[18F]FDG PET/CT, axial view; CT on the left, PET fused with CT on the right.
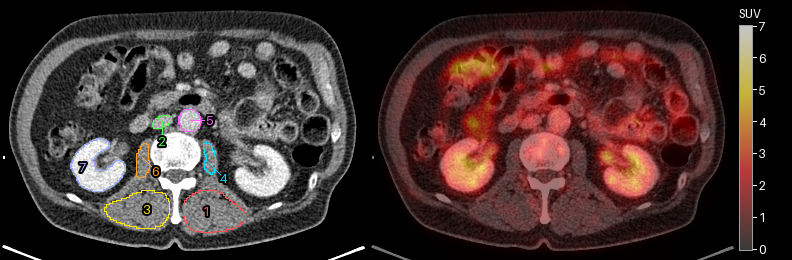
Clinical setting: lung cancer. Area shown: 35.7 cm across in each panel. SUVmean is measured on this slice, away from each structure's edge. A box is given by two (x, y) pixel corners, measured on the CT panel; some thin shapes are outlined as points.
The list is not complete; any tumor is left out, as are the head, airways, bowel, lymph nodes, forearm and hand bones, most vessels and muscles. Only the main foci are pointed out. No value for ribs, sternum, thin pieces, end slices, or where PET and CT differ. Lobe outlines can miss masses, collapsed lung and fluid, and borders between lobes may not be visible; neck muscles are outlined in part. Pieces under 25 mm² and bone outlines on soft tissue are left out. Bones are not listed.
Abdomen.
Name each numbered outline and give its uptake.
1: left deep back muscles, SUVmean about 0.7
2: inferior vena cava
3: right deep back muscles, SUVmean about 0.7
4: left psoas
5: aorta, SUVmean about 2.5
6: right psoas, SUVmean about 0.7
7: right kidney, SUVmean about 3.3
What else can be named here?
Left kidney: (235, 144)-(289, 196); SUVmean about 3.1
Pancreas: (150, 92)-(174, 106)
On PET there is increased uptake at (261, 155)-(272, 170), in or next to the left kidney (peak SUV 4.7 in this picture). Increased uptake in or close to the right kidney lies at (88, 157)-(115, 173) and (100, 175)-(106, 184); brightest of these: peak SUV 4.7 in this picture.
There is increased uptake outside the named organs at (84, 60)-(111, 71) and (115, 60)-(123, 74) (brightest of these: peak SUV 4.7 in this picture).